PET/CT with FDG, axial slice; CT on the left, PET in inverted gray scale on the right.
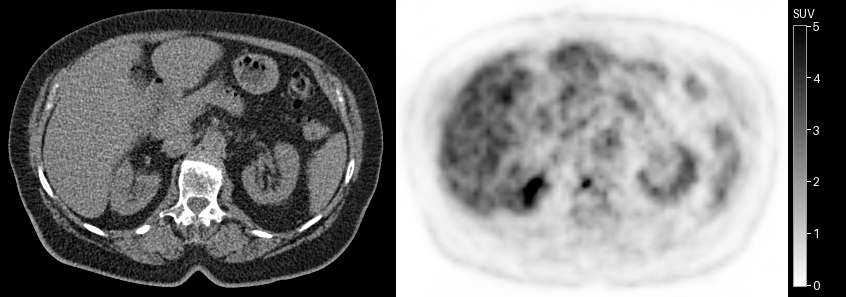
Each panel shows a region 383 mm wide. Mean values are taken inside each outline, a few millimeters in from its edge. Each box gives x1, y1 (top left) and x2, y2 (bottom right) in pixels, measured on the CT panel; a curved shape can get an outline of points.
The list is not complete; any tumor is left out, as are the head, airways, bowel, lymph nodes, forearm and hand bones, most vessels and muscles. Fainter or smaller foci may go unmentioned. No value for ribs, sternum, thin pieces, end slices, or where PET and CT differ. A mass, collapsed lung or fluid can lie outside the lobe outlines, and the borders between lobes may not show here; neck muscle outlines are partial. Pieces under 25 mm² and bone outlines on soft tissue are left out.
The slice passes through the abdomen.
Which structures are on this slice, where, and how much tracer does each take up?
On this slice:
- Left kidney: x1=241 y1=142 x2=299 y2=204; SUVmean 2.8, similar to the liver
- Right kidney: x1=110 y1=160 x2=160 y2=215; SUVmean 3.6, above the liver
- Liver: x1=43 y1=43 x2=149 y2=216 and x1=150 y1=37 x2=220 y2=90; SUVmean 2.9
- Pancreas: x1=153 y1=82 x2=229 y2=136; SUVmean 2.0, below the liver
- Spleen: x1=307 y1=133 x2=346 y2=212; SUVmean 1.9, below the liver
- Stomach: x1=233 y1=54 x2=277 y2=92; SUVmean 1.7, below the liver
- Aorta: x1=203 y1=131 x2=225 y2=153; SUVmean 2.8, similar to the liver
- Inferior vena cava: x1=163 y1=134 x2=191 y2=152; SUVmean 1.6, below the liver
- Left deep back muscles: x1=204 y1=220 x2=263 y2=259; SUVmean 0.9
- Right deep back muscles: x1=121 y1=223 x2=189 y2=259; SUVmean 0.8
- Left psoas: x1=224 y1=183 x2=229 y2=199
- Right psoas: x1=167 y1=185 x2=172 y2=199
- Vertebrae (parts of two levels): x1=160 y1=163 x2=223 y2=222 and x1=184 y1=219 x2=191 y2=224 and x1=203 y1=219 x2=208 y2=224; SUVmean 2.3
- Right ribs: x1=38 y1=166 x2=51 y2=195 and x1=84 y1=223 x2=102 y2=233 and x1=135 y1=225 x2=148 y2=233
- Left ribs: x1=346 y1=159 x2=353 y2=181 and x1=301 y1=216 x2=320 y2=230 and x1=253 y1=231 x2=271 y2=236
On PET there is increased uptake at x1=127 y1=178 x2=145 y2=204, in or next to the right kidney (peak above SUV 5, the top of the scale).